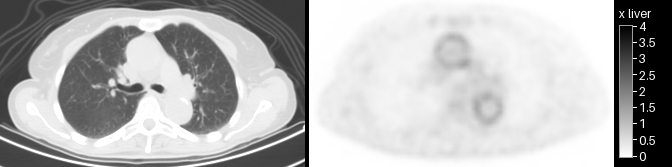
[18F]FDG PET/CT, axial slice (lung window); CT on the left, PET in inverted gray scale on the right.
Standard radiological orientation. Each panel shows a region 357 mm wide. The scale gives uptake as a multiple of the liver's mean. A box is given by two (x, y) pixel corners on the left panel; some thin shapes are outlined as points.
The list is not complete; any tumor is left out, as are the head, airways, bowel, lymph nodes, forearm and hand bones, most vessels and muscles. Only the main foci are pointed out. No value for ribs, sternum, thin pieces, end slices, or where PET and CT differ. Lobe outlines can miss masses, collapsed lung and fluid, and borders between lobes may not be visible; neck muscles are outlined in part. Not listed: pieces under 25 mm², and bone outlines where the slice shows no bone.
Chest.
[{"structure": "left lower lobe", "location": "(181, 100)-(236, 134)", "uptake": "mean uptake 0.3 times the liver's"}, {"structure": "right lower lobe", "location": "outline (143, 92) (128, 122) (106, 136) (86, 137) (67, 122) (66, 117) (76, 119) (101, 115)", "uptake": "mean uptake 0.3 times the liver's"}, {"structure": "left upper lobe", "location": "(154, 23)-(238, 101)", "uptake": "mean uptake 0.2 times the liver's"}, {"structure": "right upper lobe", "location": "(58, 25)-(143, 118)", "uptake": "mean uptake 0.2 times the liver's"}, {"structure": "aorta", "location": "(127, 38)-(160, 69) and (164, 97)-(192, 123)", "uptake": "mean uptake 0.8 times the liver's"}, {"structure": "pulmonary artery", "location": "(161, 61)-(191, 97)", "uptake": "mean uptake 0.7 times the liver's"}, {"structure": "left deep back muscles", "location": "(153, 135)-(179, 149)", "uptake": "mean uptake 0.4 times the liver's"}, {"structure": "right deep back muscles", "location": "(121, 134)-(145, 148)", "uptake": "mean uptake 0.4 times the liver's"}, {"structure": "left scapula", "location": "(225, 101)-(270, 138)"}, {"structure": "right scapula", "location": "(27, 103)-(70, 138)"}, {"structure": "sternum", "location": "(139, 19)-(162, 31)"}, {"structure": "vertebrae (parts of two levels)", "location": "outline (150, 97) (158, 105) (158, 121) (172, 129) (176, 135) (172, 137) (161, 132) (136, 132) (122, 138) (125, 131) (139, 122) (138, 108) (141, 101) and (145, 134)-(152, 151)", "uptake": "mean uptake 0.8 times the liver's"}, {"structure": "right ribs", "location": "(56, 66)-(63, 85) and (54, 104)-(62, 121) and (131, 117)-(136, 123) and (97, 127)-(125, 144) and (73, 133)-(86, 143)"}, {"structure": "left ribs", "location": "(236, 79)-(242, 97) and (230, 112)-(239, 126) and (161, 116)-(195, 140) and (207, 132)-(219, 141)"}]